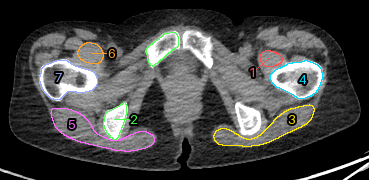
Axial CT, soft-tissue window.
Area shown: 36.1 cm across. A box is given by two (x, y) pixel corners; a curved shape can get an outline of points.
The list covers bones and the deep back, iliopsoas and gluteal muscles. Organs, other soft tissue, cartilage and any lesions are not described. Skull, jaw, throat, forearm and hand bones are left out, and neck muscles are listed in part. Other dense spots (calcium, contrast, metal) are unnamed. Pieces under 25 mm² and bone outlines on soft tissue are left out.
Pelvic level.
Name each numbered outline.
1: left iliopsoas
2: right hip bone
3: left gluteus maximus
4: left femur
5: right gluteus maximus
6: right iliopsoas
7: right femur
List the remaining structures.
Left pubic bone: (183, 31)-(212, 66)
Left ischium: (235, 103)-(260, 135)